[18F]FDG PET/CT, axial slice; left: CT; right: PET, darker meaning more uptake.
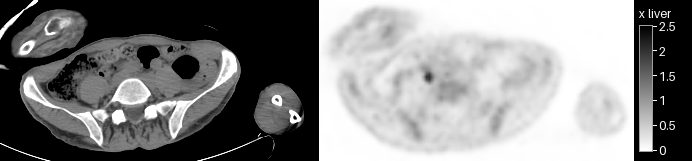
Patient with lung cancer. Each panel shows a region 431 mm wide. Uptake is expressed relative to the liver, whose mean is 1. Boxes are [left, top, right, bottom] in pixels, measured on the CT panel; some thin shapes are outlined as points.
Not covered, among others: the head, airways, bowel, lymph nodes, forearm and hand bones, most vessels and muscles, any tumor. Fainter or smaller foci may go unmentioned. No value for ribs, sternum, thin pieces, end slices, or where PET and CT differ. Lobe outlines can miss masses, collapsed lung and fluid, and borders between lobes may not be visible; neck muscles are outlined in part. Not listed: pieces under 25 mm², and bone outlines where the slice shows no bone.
The slice passes through the pelvis.
[{"structure": "left iliac artery", "location": "[151, 70, 156, 74]"}, {"structure": "right iliac artery", "location": "[123, 65, 134, 70]"}, {"structure": "left iliac vein", "location": "[138, 73, 153, 88]"}, {"structure": "right iliac vein", "location": "[110, 72, 122, 86]"}, {"structure": "left deep back muscles", "location": "[142, 122, 167, 146]", "uptake": "mean uptake 0.4 times the liver's"}, {"structure": "right deep back muscles", "location": "[105, 124, 134, 149]", "uptake": "mean uptake 0.4 times the liver's"}, {"structure": "left gluteus medius", "location": "outline 229,79 233,79 232,85 220,101 197,120 184,125 184,118 189,109", "uptake": "mean uptake 0.3 times the liver's"}, {"structure": "right gluteus medius", "location": "outline 33,102 77,120 84,125 87,133 84,135 53,124 34,109", "uptake": "mean uptake 0.4 times the liver's"}, {"structure": "left psoas", "location": "[152, 67, 180, 94]", "uptake": "mean uptake 0.3 times the liver's"}, {"structure": "left iliacus", "location": "[178, 86, 207, 99]"}, {"structure": "right psoas", "location": "[80, 76, 107, 102]", "uptake": "mean uptake 0.3 times the liver's"}, {"structure": "right iliacus", "location": "[49, 98, 85, 111]"}, {"structure": "left ilium", "location": "outline 224,51 233,55 236,64 235,71 185,110 181,125 175,137 172,137 169,120 177,102 192,100 215,83 222,69", "uptake": "mean uptake 0.7 times the liver's"}, {"structure": "right ilium", "location": "outline 28,77 32,77 38,91 50,103 77,114 88,112 100,128 101,144 99,145 91,137 88,128 79,118 27,96 24,92 24,83", "uptake": "mean uptake 0.8 times the liver's"}, {"structure": "sacrum", "location": "[145, 101, 175, 114] and [93, 110, 106, 120] and [113, 111, 122, 116]"}, {"structure": "vertebra", "location": "[111, 79, 150, 104] and [146, 114, 152, 118] and [117, 116, 124, 123]", "uptake": "mean uptake 0.9 times the liver's"}]